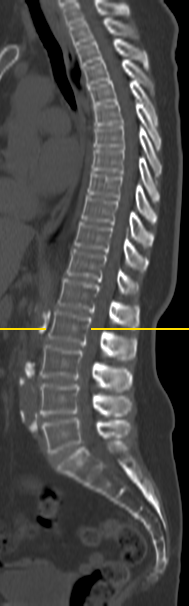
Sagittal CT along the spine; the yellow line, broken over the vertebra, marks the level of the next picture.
Level: L2.
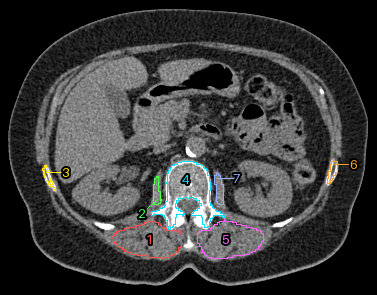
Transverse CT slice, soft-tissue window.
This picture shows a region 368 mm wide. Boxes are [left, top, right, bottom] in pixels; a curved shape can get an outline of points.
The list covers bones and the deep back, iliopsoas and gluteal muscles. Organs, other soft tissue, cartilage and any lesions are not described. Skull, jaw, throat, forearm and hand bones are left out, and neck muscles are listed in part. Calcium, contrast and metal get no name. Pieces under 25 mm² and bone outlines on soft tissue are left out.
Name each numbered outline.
1: right deep back muscles
2: right psoas
3: right 11th rib
4: L2 vertebra
5: left deep back muscles
6: left 11th rib
7: left psoas
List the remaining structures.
Part of L1: [177, 216, 183, 224] and [196, 216, 201, 224]
Left 12th rib: [273, 218, 292, 226]
Right 12th rib: [94, 222, 112, 227]